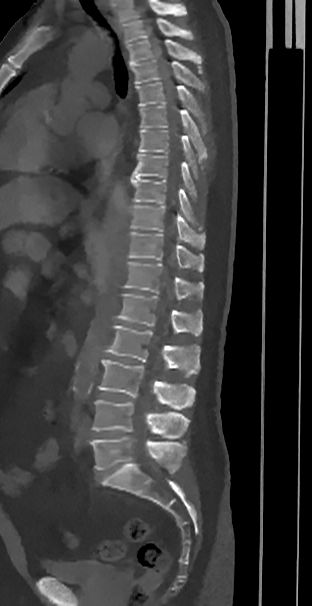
CT, curved sagittal reformat along the spine, bone window.
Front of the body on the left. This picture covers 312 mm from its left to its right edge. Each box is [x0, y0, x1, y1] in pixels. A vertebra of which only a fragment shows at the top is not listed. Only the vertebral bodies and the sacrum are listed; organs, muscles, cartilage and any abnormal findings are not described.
Vertebral levels from the top down:
- T1: [117, 0, 137, 19] (only partly shown)
- T2: [123, 20, 145, 38]
- T3: [130, 39, 151, 60]
- T4: [133, 60, 158, 79]
- T5: [138, 82, 163, 103]
- T6: [141, 104, 166, 126]
- T7: [141, 128, 167, 149]
- T8: [138, 152, 167, 175]
- T9: [137, 178, 166, 201]
- T10: [132, 205, 163, 229]
- T11: [131, 232, 163, 257]
- T12: [128, 262, 161, 289]
- L1: [122, 292, 155, 323]
- L2: [110, 326, 150, 358]
- L3: [101, 360, 144, 394]
- L4: [94, 400, 133, 429]
- L5: [95, 436, 131, 469]
- Sacrum and coccyx: [103, 460, 198, 595]